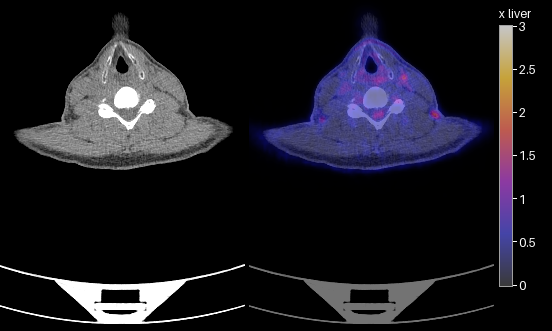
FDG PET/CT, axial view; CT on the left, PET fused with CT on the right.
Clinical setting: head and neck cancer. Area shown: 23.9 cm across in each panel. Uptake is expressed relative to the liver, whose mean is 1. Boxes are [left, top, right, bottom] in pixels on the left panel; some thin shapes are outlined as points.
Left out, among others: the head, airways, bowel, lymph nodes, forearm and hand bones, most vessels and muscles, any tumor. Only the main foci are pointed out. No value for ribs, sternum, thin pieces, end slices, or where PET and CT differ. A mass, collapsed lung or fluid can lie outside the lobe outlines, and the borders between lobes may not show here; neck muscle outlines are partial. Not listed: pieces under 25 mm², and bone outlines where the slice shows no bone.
Level of the middle cervical spine.
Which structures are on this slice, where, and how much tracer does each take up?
Outlined structures:
- Cervical vertebrae (parts of two levels): [115, 88, 135, 107] and [141, 100, 152, 110] and [99, 104, 110, 109] and [143, 107, 153, 113] and [99, 109, 136, 128]; mean uptake 0.3 times the liver's